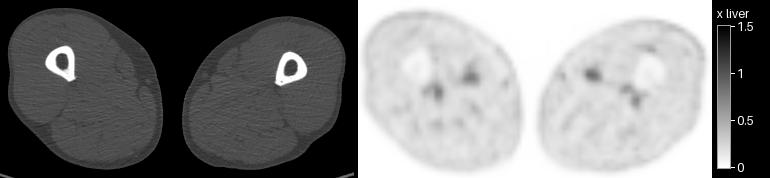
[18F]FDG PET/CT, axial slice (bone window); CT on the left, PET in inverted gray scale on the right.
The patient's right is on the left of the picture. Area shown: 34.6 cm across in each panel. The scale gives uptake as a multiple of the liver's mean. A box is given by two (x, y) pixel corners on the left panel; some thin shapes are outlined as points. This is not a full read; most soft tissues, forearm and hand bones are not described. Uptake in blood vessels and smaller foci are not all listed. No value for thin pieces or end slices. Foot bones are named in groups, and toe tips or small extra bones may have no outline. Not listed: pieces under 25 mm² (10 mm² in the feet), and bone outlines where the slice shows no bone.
The slice passes through the thighs.
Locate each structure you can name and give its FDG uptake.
[{"structure": "left femur", "location": "(275, 50)-(307, 86)", "uptake": "about 0.1 x liver"}, {"structure": "right femur", "location": "(44, 45)-(75, 81)", "uptake": "about 0.1 x liver"}]